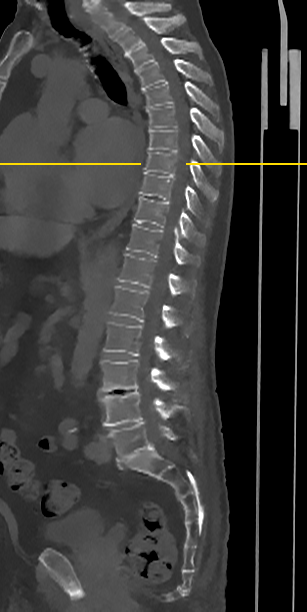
The yellow line on this side view shows where the following axial slice lies.
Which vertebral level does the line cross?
The slice is at T8.
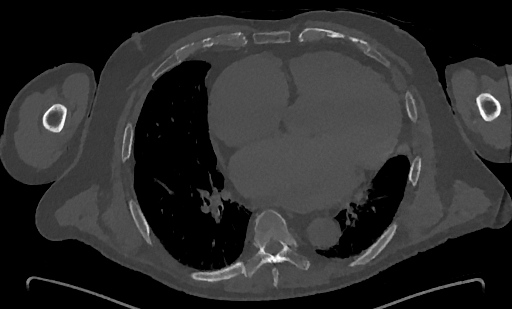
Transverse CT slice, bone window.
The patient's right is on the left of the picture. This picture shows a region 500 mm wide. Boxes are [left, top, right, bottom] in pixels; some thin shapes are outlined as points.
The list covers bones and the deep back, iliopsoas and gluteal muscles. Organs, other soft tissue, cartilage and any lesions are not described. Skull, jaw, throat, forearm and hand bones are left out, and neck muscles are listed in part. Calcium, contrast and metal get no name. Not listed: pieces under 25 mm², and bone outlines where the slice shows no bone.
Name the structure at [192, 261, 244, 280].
Right rib 8.
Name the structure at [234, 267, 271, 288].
Right paraspinal muscles.
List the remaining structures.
Right rib 5: [152, 49, 180, 77]
Left rib 6: [406, 92, 416, 122]
Right rib 7: outline 131,201 139,207 148,226 151,245 144,239 135,223 129,205
T8: [243, 210, 308, 276]
Left rib 8: outline 394,224 396,228 390,240 376,256 365,263 349,265 364,255 369,247
Left rib 5: [354, 39, 388, 66]
Right humerus: [41, 103, 66, 133]
Right rib 6: [121, 124, 133, 162]
Part of T7: [272, 267, 277, 285]
Sternum: [253, 31, 290, 43]
Left rib 7: [409, 156, 420, 186]
Left paraspinal muscles: [280, 264, 325, 285]
Left humerus: [477, 92, 501, 121]